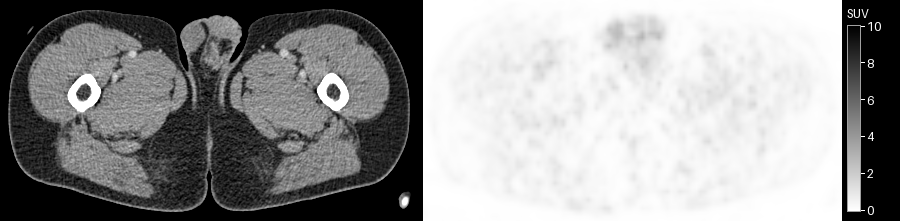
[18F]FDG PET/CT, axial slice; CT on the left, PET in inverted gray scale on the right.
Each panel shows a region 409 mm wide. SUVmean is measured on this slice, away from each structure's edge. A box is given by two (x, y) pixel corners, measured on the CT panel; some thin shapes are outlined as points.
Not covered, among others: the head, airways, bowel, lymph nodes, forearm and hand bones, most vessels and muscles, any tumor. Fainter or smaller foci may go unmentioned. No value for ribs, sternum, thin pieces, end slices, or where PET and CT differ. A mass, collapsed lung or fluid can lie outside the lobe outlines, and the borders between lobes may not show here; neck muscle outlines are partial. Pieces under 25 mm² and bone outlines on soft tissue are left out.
Upper thighs.
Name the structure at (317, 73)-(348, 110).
Left femur, SUVmean about 0.7.
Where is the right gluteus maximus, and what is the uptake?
At (62, 132)-(145, 191); SUVmean about 0.5.
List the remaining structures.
Right femur: (68, 74)-(100, 112); SUVmean about 0.5
Left gluteus maximus: (282, 124)-(355, 185); SUVmean about 0.4